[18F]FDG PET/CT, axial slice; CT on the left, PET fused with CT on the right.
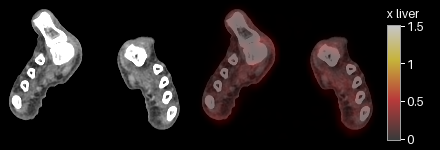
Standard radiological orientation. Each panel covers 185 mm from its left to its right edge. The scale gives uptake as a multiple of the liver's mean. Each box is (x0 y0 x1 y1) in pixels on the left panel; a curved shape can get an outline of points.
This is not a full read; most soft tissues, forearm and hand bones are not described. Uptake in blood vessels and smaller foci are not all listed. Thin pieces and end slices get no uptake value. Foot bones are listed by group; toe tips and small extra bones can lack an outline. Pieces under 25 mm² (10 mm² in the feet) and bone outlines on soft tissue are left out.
Ankle or foot level.
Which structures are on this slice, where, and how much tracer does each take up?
[{"structure": "left metatarsal bones", "location": "(125 44 146 66) and (167 106 176 120) and (163 90 171 104) and (159 76 167 88) and (153 64 162 74)", "uptake": "mean uptake 0.1 times the liver's"}, {"structure": "right metatarsal bones", "location": "(49 41 74 64) and (12 95 21 108) and (35 54 45 64) and (21 80 28 91) and (28 68 34 78)", "uptake": "mean uptake 0.1 times the liver's"}, {"structure": "right toe bones", "location": "(34 12 66 46)", "uptake": "mean uptake 0.1 times the liver's"}]